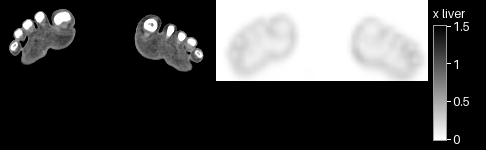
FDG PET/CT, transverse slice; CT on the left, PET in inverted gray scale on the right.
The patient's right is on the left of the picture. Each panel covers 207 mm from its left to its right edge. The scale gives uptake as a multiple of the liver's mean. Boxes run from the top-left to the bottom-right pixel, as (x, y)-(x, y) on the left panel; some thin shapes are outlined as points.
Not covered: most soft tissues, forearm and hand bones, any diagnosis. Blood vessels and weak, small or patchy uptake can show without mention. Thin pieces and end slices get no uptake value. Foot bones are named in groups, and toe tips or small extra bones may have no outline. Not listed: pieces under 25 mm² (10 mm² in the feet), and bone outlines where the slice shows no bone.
The slice passes through the ankles or feet.
[{"structure": "left toe bones", "location": "(144, 18)-(156, 33) and (167, 26)-(173, 36) and (178, 33)-(184, 40) and (188, 40)-(194, 45)"}, {"structure": "right toe bones", "location": "(55, 12)-(69, 24) and (36, 13)-(43, 22) and (24, 21)-(30, 29) and (16, 31)-(21, 36) and (12, 44)-(16, 48)"}]